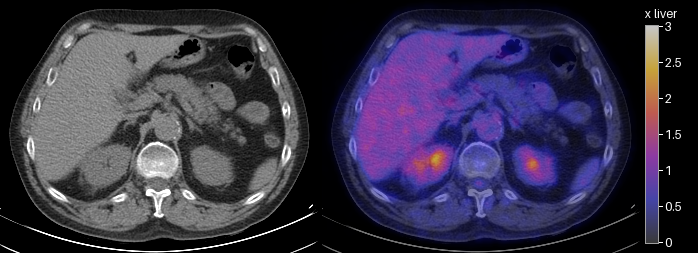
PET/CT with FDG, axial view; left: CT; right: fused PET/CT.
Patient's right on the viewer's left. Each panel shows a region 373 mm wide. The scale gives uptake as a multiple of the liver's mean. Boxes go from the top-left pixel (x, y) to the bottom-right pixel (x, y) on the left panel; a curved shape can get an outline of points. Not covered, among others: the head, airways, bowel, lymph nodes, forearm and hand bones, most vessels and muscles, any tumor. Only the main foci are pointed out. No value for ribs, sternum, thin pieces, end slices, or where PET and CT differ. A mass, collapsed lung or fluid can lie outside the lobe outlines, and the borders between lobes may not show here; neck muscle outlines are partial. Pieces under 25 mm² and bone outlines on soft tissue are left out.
Abdomen.
Structures:
- Left adrenal gland: (186, 118) to (201, 132)
- Right adrenal gland: (124, 120) to (135, 128)
- Left kidney: (191, 146) to (231, 185); mean uptake 1.1 times the liver's
- Right kidney: (82, 145) to (130, 185); mean uptake 1.4 times the liver's
- Liver: (34, 31) to (187, 180); mean uptake on this slice 1.0 times the whole liver's mean
- Pancreas: outline (163, 74) (181, 74) (192, 79) (195, 86) (200, 88) (201, 95) (217, 108) (220, 118) (218, 126) (198, 121) (192, 105) (180, 98) (176, 92) (151, 92) (150, 84) and (220, 123) to (245, 144); mean uptake 0.6 times the liver's
- Spleen: (248, 157) to (277, 191); mean uptake 0.6 times the liver's
- Stomach: (163, 37) to (204, 67); mean uptake 0.6 times the liver's
- Aorta: (154, 115) to (179, 140); mean uptake 0.8 times the liver's
- Inferior vena cava: (125, 113) to (142, 119)
- Portal and splenic vein: (129, 93) to (156, 108) and (179, 99) to (196, 118)
- Left deep back muscles: (164, 197) to (227, 227); mean uptake 0.3 times the liver's
- Right deep back muscles: (85, 198) to (150, 227); mean uptake 0.4 times the liver's
- Vertebrae (parts of two levels): (137, 142) to (177, 172) and (146, 189) to (169, 216)
- Right ribs: (47, 68) to (56, 84) and (33, 97) to (39, 111) and (27, 137) to (33, 158) and (49, 188) to (66, 201) and (112, 194) to (125, 201)
- Left ribs: (270, 69) to (279, 84) and (283, 103) to (289, 117) and (282, 145) to (290, 163) and (183, 191) to (194, 199) and (245, 192) to (263, 203)
On PET there is increased uptake at (109, 154) to (118, 164), in or next to the right kidney (peak uptake 2.5 times the liver's mean).